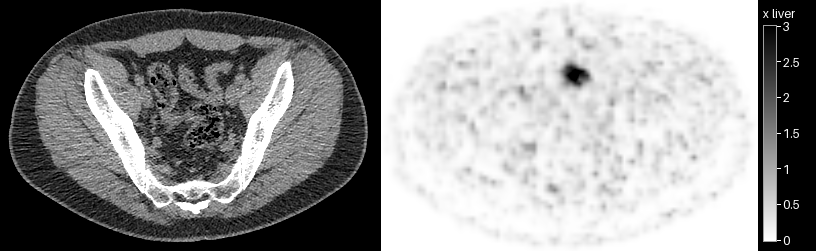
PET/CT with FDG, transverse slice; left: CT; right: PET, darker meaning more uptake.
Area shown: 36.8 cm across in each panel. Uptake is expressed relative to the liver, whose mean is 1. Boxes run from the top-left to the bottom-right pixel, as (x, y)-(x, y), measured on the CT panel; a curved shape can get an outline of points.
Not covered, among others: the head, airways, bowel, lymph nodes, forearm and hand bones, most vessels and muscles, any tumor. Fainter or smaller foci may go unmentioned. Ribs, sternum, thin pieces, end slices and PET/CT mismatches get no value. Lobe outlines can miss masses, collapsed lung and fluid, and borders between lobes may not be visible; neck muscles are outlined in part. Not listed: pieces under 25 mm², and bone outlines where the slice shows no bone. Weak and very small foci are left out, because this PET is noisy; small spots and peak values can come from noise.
The slice passes through the pelvis.
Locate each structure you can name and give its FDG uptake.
On this slice:
Left iliac artery: (235, 73)-(244, 79)
Right iliac artery: (135, 74)-(143, 85)
Left iliac vein: (225, 82)-(237, 105)
Right iliac vein: (141, 86)-(152, 105)
Left deep back muscles: (210, 205)-(220, 212)
Left gluteus maximus: outline (332, 137) (331, 149) (311, 173) (260, 206) (246, 212) (238, 210) (239, 200) (276, 166); mean uptake 0.2 times the liver's
Right gluteus maximus: outline (53, 151) (75, 154) (135, 188) (146, 200) (152, 215) (142, 218) (82, 186) (59, 167); mean uptake 0.2 times the liver's
Left gluteus medius: (275, 59)-(338, 156); mean uptake 0.3 times the liver's
Right gluteus medius: outline (50, 70) (57, 70) (60, 74) (67, 112) (91, 139) (117, 157) (117, 164) (104, 164) (67, 150) (53, 150) (47, 144) (39, 124) (38, 93) (39, 80); mean uptake 0.2 times the liver's
Left gluteus minimus: (276, 59)-(314, 130); mean uptake 0.3 times the liver's
Right gluteus minimus: outline (68, 65) (74, 66) (80, 74) (84, 102) (103, 128) (106, 142) (99, 141) (71, 109) (65, 89) (65, 68); mean uptake 0.3 times the liver's
Left iliopsoas: (235, 45)-(288, 110); mean uptake 0.4 times the liver's
Right iliopsoas: (84, 51)-(140, 113); mean uptake 0.3 times the liver's
Left ilium: outline (287, 60) (291, 62) (291, 99) (275, 123) (260, 164) (244, 189) (241, 156) (248, 122) (269, 93) (279, 66); mean uptake 0.3 times the liver's
Right ilium: outline (88, 68) (97, 71) (107, 92) (129, 117) (140, 139) (144, 160) (144, 182) (140, 189) (128, 175) (112, 140) (91, 112) (84, 87); mean uptake 0.3 times the liver's
Sacrum: (144, 157)-(241, 213); mean uptake 0.3 times the liver's
Further areas of uptake in the abdomen or pelvis: (184, 65)-(206, 84); peak above 3 times the liver's mean, the top of the scale.